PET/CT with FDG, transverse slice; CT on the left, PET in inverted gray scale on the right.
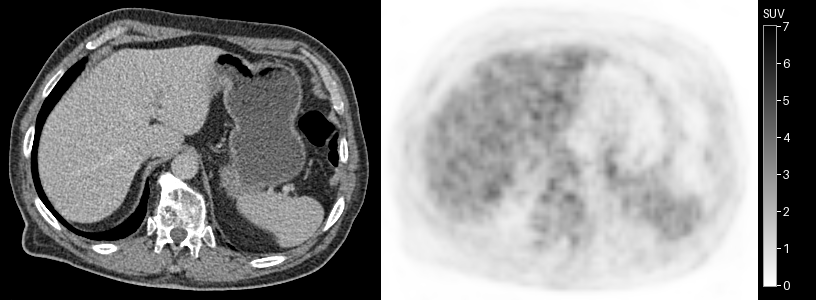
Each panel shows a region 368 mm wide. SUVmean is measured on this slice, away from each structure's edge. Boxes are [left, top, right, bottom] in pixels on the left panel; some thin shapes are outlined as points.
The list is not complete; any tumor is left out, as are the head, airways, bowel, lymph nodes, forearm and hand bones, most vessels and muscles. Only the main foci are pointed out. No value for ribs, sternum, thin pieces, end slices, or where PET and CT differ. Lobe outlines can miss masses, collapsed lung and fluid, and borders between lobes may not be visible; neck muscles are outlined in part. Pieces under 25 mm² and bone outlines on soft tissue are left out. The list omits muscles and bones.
Lower chest and upper abdomen.
| Structure | Location | Uptake |
|---|---|---|
| liver | [39, 46, 226, 222] | SUVmean 2.6 |
| right lower lobe | outline 82,59 83,69 53,104 39,130 36,172 52,208 74,229 88,233 106,232 126,221 141,203 147,184 146,211 140,225 118,239 90,239 77,234 47,208 34,185 31,153 37,115 62,76 | - |
| spleen | [236, 190, 324, 246] | SUVmean 2.3 |
| stomach | [211, 53, 306, 195] | SUVmean 1.1 |
| aorta | [171, 153, 198, 179] | SUVmean 2.7 |
| inferior vena cava | [139, 143, 160, 159] | - |
| portal and splenic vein | [284, 186, 292, 192] | - |